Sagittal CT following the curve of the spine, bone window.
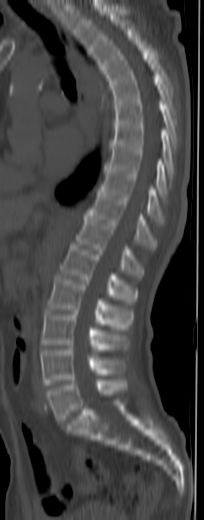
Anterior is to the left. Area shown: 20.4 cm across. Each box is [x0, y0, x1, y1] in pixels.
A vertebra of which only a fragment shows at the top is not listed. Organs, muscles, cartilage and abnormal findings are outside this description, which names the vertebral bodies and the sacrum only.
The vertebral bodies shown are:
T1: [50, 0, 68, 14] (only partly shown)
T2: [62, 10, 85, 29]
T3: [77, 25, 101, 46]
T4: [93, 40, 116, 65]
T5: [104, 60, 129, 81]
T6: [113, 83, 139, 104]
T7: [115, 100, 142, 124]
T8: [115, 129, 143, 146]
T9: [109, 150, 141, 171]
T10: [102, 173, 135, 196]
T11: [93, 195, 124, 221]
T12: [79, 220, 112, 249]
L1: [64, 248, 97, 279]
L2: [50, 280, 83, 309]
L3: [42, 315, 75, 344]
L4: [40, 350, 74, 380]
L5: [48, 385, 81, 419]
Sacrum and coccyx: [67, 400, 183, 494]